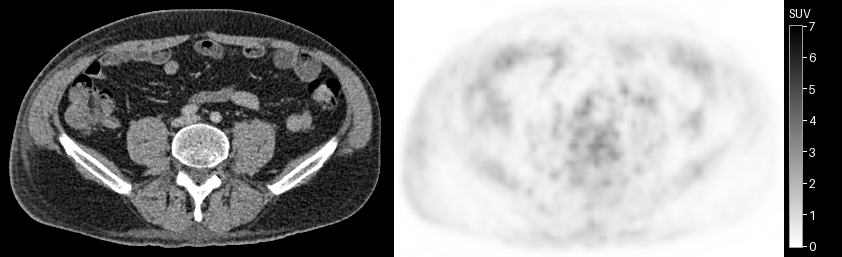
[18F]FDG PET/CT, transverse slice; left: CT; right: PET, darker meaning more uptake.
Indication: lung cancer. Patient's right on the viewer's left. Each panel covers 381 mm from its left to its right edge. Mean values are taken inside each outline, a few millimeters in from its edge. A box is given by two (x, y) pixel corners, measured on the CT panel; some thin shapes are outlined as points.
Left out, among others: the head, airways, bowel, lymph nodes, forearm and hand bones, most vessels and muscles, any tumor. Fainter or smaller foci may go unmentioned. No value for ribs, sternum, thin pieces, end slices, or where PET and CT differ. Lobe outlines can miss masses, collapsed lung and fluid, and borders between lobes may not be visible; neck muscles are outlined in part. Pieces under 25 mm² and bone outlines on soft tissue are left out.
Lower abdomen, at the iliac crests.
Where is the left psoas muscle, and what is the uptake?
At (234, 122)-(273, 170); mean SUV 0.9.
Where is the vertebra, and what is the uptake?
At (172, 125)-(228, 167) and outline (178, 174) (184, 174) (197, 188) (204, 186) (214, 175) (221, 182) (199, 203) (199, 221) (194, 216) (194, 197) (184, 185) (177, 184); mean SUV 2.0.
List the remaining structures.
Right iliacus muscle: (91, 149)-(121, 174)
Right psoas muscle: (128, 118)-(167, 168); mean SUV 0.8
Right gluteus medius: (71, 162)-(99, 182)
Right iliac bone: outline (61, 132) (128, 183) (130, 193) (114, 190) (80, 164) (58, 139); mean SUV 1.1
Right common iliac artery: (182, 105)-(196, 116)
Right paraspinal muscles: (135, 185)-(190, 228); mean SUV 0.6
Left paraspinal muscles: (206, 185)-(264, 230); mean SUV 0.7
Right common iliac vein: (172, 117)-(187, 127)
Left iliac bone: outline (332, 137) (338, 140) (336, 147) (316, 170) (281, 193) (269, 191) (268, 186) (316, 154); mean SUV 1.0
Left common iliac artery: (211, 112)-(221, 122)
Left common iliac vein: (188, 115)-(199, 122)